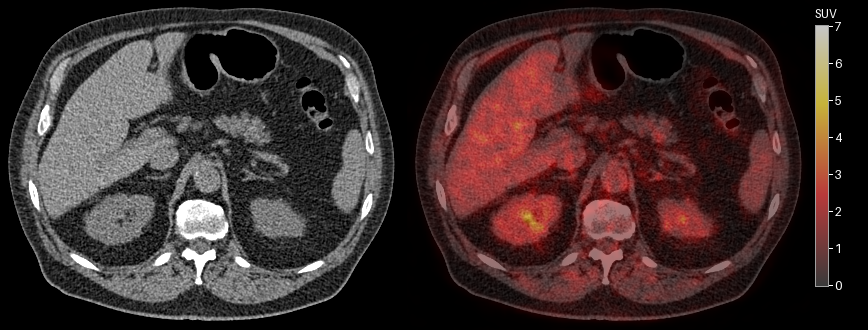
PET/CT with FDG, axial slice; left: CT; right: fused PET/CT.
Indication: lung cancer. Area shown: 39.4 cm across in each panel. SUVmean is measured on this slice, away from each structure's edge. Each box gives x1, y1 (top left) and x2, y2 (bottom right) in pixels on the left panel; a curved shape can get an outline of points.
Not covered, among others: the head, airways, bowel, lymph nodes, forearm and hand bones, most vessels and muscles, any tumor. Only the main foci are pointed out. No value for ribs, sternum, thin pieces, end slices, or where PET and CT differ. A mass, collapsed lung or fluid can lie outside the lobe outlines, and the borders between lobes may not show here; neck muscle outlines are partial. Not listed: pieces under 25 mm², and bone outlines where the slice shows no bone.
Abdominal level.
Left adrenal gland at x1=242 y1=167 x2=267 y2=180. Right adrenal gland: x1=149 y1=173 x2=168 y2=178. Left kidney, x1=251 y1=198 x2=305 y2=237, SUVmean 1.9, similar to the liver. Right kidney x1=85 y1=193 x2=154 y2=245: SUVmean 2.5, above the liver. Liver x1=38 y1=32 x2=185 y2=217 and x1=180 y1=118 x2=188 y2=128: SUVmean 1.9. Pancreas x1=214 y1=112 x2=270 y2=143: SUVmean 1.1, below the liver. Spleen, x1=332 y1=130 x2=364 y2=211, SUVmean 1.3, below the liver. Stomach x1=180 y1=27 x2=279 y2=94: SUVmean 0.1, well below the liver. Aorta, x1=194 y1=164 x2=221 y2=192, SUVmean 1.7, similar to the liver. Inferior vena cava, x1=149 y1=147 x2=177 y2=169, SUVmean 1.9, similar to the liver. Portal and splenic vein at x1=138 y1=127 x2=167 y2=143 and x1=248 y1=149 x2=279 y2=165. Left deep back muscles x1=205 y1=261 x2=285 y2=300: SUVmean 0.9. Right deep back muscles, x1=112 y1=263 x2=193 y2=297, SUVmean 1.1. The vertebrae (parts of two levels) are at x1=177 y1=201 x2=222 y2=225 and x1=205 y1=232 x2=224 y2=238 and outline 188,250 197,255 202,255 209,250 214,252 214,258 209,258 202,266 199,275 201,283 195,283 197,266 193,258 185,257, SUVmean 1.4. Right ribs: x1=38 y1=113 x2=49 y2=131 and x1=30 y1=179 x2=37 y2=207 and x1=153 y1=252 x2=170 y2=265 and x1=71 y1=253 x2=96 y2=269. Left ribs: x1=366 y1=132 x2=372 y2=152 and x1=362 y1=193 x2=371 y2=216 and x1=235 y1=257 x2=248 y2=266 and x1=300 y1=261 x2=323 y2=271.
Increased uptake in or close to the right kidney lies at x1=117 y1=214 x2=123 y2=220; peak SUV 4.4 in this picture.